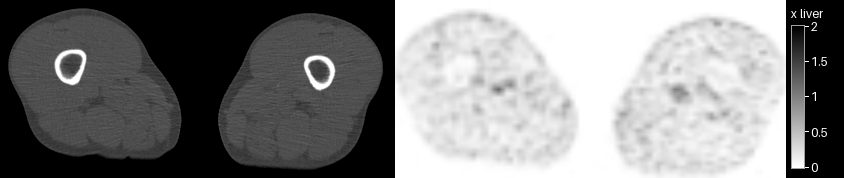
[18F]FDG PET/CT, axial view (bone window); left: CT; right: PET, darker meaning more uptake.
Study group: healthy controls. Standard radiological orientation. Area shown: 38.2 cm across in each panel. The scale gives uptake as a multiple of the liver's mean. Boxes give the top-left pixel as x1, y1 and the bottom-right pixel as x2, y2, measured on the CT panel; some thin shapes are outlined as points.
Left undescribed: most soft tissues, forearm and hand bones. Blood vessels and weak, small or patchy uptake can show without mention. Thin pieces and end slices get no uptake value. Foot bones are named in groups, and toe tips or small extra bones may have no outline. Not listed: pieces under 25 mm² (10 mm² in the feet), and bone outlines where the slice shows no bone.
The slice passes through the thighs.
[{"structure": "left femur", "location": "x1=303 y1=54 x2=335 y2=91", "uptake": "mean uptake 0.1 times the liver's"}, {"structure": "right femur", "location": "x1=54 y1=48 x2=86 y2=85", "uptake": "mean uptake 0.1 times the liver's"}]